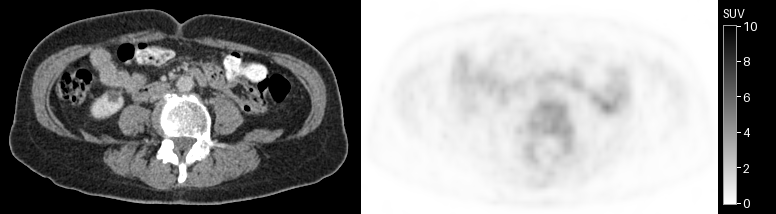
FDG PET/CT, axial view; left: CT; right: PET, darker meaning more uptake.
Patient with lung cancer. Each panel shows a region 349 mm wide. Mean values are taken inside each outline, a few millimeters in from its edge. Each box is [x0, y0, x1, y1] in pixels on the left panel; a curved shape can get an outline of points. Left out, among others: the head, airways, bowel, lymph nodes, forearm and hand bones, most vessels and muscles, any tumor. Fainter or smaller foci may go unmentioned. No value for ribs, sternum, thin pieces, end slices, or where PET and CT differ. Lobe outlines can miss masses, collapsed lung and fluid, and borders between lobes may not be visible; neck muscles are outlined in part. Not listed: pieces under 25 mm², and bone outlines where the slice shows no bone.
Abdominal level.
Structures:
Right kidney: [91, 91, 122, 118]
Aorta: [177, 76, 193, 91]
IVC: [152, 88, 168, 98]
Left paraspinal muscles: [191, 146, 255, 187]; mean SUV 0.9
Right paraspinal muscles: [106, 151, 175, 187]; mean SUV 0.7
Left psoas muscle: [211, 96, 241, 133]; mean SUV 0.8
Right psoas muscle: [119, 105, 148, 133]; mean SUV 0.8
Vertebrae (parts of two levels): [160, 94, 225, 158] and [157, 139, 173, 158] and [186, 149, 199, 164] and [163, 151, 176, 164] and [179, 165, 185, 181]; mean SUV 3.1